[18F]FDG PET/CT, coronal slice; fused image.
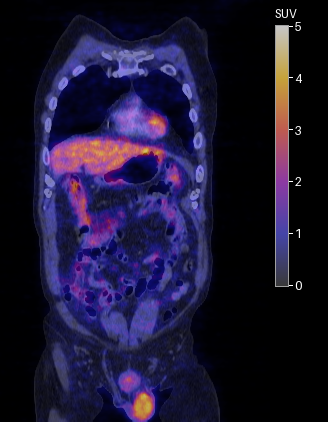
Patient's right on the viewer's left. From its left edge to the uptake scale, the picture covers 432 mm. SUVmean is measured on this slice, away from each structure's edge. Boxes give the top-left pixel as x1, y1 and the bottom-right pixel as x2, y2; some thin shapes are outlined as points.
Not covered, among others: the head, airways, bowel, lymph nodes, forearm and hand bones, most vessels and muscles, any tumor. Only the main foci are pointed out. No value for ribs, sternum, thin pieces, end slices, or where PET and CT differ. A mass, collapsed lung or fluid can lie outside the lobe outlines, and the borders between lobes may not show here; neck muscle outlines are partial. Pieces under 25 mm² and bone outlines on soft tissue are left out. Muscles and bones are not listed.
The plane lies in the front part of the trunk.
Structures:
Gallbladder: x1=54 y1=176 x2=58 y2=179
Liver: x1=51 y1=139 x2=149 y2=175; mean SUV 2.7
Middle lobe of the right lung: x1=49 y1=90 x2=117 y2=147; mean SUV 0.3, well below the liver
Upper lobe of the left lung: x1=135 y1=71 x2=191 y2=151; mean SUV 0.3, well below the liver
Upper lobe of the right lung: x1=65 y1=69 x2=128 y2=97; mean SUV 0.3, well below the liver
Stomach with its contents: x1=94 y1=152 x2=161 y2=185; mean SUV 0.9; within 1 cm of its outline or inside it: SUV up to 4.3 here
Heart muscle: x1=148 y1=116 x2=166 y2=138
Right ventricle: x1=113 y1=99 x2=153 y2=140; mean SUV 1.3, below the liver
Focal uptake in the region below the hip bones, left of the midline, at x1=145 y1=403 x2=149 y2=410: SUV up to 4.2 here. A focus of increased uptake lies in the region below the hip bones, left of the midline, at x1=137 y1=405 x2=139 y2=408; SUV up to 4.0 here.
There is also increased uptake at x1=141 y1=394 x2=145 y2=398 (SUV up to 4.3 here), outside the named organs.